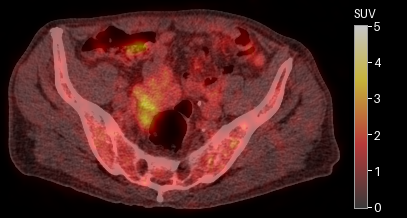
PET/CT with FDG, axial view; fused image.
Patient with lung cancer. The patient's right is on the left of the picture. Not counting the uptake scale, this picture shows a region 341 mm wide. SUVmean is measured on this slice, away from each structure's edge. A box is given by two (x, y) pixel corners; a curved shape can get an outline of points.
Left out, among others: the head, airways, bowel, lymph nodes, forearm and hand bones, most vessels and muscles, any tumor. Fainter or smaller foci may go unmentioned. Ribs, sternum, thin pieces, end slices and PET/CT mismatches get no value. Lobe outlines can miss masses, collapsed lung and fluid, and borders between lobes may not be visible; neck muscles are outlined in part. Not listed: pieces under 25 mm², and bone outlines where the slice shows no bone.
Pelvic level.
Anatomy and uptake:
Left iliac artery: (207, 92)-(220, 100)
Right iliac artery: (116, 78)-(126, 87)
Left iliac vein: (204, 101)-(221, 117)
Right iliac vein: (113, 91)-(126, 107)
Left paraspinal muscles: (170, 192)-(185, 199)
Right paraspinal muscles: (130, 185)-(154, 197)
Left gluteus maximus: outline (299, 145) (306, 146) (306, 157) (294, 170) (234, 193) (206, 197) (206, 192) (242, 169); mean SUV 0.6
Right gluteus maximus: outline (30, 129) (49, 132) (75, 149) (108, 174) (120, 188) (118, 191) (107, 190) (45, 164) (33, 150); mean SUV 0.6
Left gluteus medius: outline (309, 81) (320, 95) (322, 111) (317, 131) (306, 139) (247, 157) (264, 132) (288, 120) (299, 110) (303, 105) (304, 86); mean SUV 0.7
Right gluteus medius: outline (29, 60) (34, 61) (38, 93) (83, 134) (83, 144) (75, 144) (52, 128) (32, 122) (22, 113) (16, 80) (22, 66); mean SUV 0.6
Left gluteus minimus: outline (293, 69) (302, 69) (308, 75) (308, 82) (298, 95) (294, 110) (280, 122) (259, 130) (286, 99) (287, 83); mean SUV 0.7
Right gluteus minimus: outline (45, 44) (49, 44) (52, 83) (75, 112) (75, 119) (56, 107) (42, 90) (36, 63); mean SUV 0.8
Left iliopsoas muscle: (219, 54)-(285, 114); mean SUV 0.7
Right iliopsoas muscle: (65, 49)-(115, 102); mean SUV 0.7
Left iliac bone: outline (290, 58) (291, 69) (277, 109) (254, 129) (232, 164) (210, 181) (220, 130) (250, 111) (267, 94) (281, 65); mean SUV 1.5
Right iliac bone: outline (53, 28) (61, 30) (66, 70) (74, 88) (111, 118) (109, 126) (117, 166) (113, 172) (95, 156) (79, 114) (56, 87) (50, 30); mean SUV 1.5
Sacrum: outline (111, 121) (145, 154) (177, 161) (175, 175) (180, 180) (184, 180) (192, 170) (189, 155) (217, 133) (206, 172) (208, 181) (189, 188) (166, 190) (159, 200) (156, 189) (137, 184) (118, 172) (118, 147) (113, 141); mean SUV 1.6